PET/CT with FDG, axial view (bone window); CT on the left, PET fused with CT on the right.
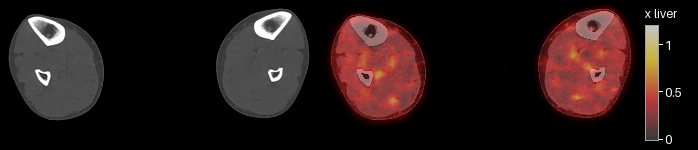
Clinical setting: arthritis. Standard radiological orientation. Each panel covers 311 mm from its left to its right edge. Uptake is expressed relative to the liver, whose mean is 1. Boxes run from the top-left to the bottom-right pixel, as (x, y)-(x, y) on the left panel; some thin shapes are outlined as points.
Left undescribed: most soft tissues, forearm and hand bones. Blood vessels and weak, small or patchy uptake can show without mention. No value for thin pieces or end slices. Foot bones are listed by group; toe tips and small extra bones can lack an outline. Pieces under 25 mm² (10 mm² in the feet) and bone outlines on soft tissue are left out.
Lower legs.
Outlined structures:
- Left fibula: (268, 67)-(284, 81)
- Right fibula: (34, 68)-(50, 86)
- Left tibia: (254, 10)-(291, 40); mean uptake 0.1 times the liver's
- Right tibia: (28, 15)-(65, 46); mean uptake 0.1 times the liver's